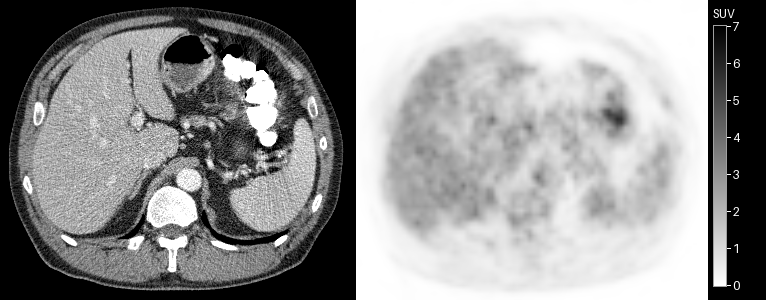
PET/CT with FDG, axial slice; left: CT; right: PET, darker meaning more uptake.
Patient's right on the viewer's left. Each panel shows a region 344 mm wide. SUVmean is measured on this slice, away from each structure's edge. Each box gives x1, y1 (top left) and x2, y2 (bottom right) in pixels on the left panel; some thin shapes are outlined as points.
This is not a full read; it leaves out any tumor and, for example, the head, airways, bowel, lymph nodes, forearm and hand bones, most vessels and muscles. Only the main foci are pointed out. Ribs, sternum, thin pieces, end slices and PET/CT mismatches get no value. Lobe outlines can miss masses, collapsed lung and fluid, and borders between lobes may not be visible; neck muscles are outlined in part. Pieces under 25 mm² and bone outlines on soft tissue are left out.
Abdominal level.
[{"structure": "right adrenal", "location": "x1=132 y1=172 x2=149 y2=197"}, {"structure": "liver", "location": "x1=32 y1=27 x2=185 y2=234", "uptake": "mean SUV 2.2"}, {"structure": "lower lobe of the left lung", "location": "x1=212 y1=230 x2=235 y2=241 and x1=247 y1=236 x2=274 y2=243 and x1=202 y1=215 x2=208 y2=226"}, {"structure": "lower lobe of the right lung", "location": "x1=129 y1=222 x2=141 y2=235"}, {"structure": "pancreas", "location": "x1=186 y1=115 x2=206 y2=126"}, {"structure": "spleen", "location": "x1=230 y1=118 x2=315 y2=231", "uptake": "mean SUV 1.7, below the liver"}, {"structure": "stomach with its contents", "location": "x1=159 y1=33 x2=214 y2=92 and x1=224 y1=102 x2=237 y2=120 and x1=235 y1=147 x2=245 y2=155", "uptake": "mean SUV 0.5, well below the liver"}, {"structure": "aorta", "location": "x1=176 y1=169 x2=200 y2=191", "uptake": "mean SUV 2.4, similar to the liver"}, {"structure": "IVC", "location": "x1=141 y1=150 x2=166 y2=169", "uptake": "mean SUV 2.5, similar to the liver"}, {"structure": "portal or splenic vein", "location": "x1=130 y1=110 x2=143 y2=128 and x1=259 y1=158 x2=268 y2=169"}, {"structure": "left paraspinal muscles", "location": "x1=179 y1=244 x2=268 y2=278", "uptake": "mean SUV 0.6"}, {"structure": "right paraspinal muscles", "location": "x1=73 y1=247 x2=166 y2=277", "uptake": "mean SUV 0.6"}, {"structure": "vertebra", "location": "x1=147 y1=187 x2=197 y2=226 and x1=159 y1=238 x2=185 y2=271"}, {"structure": "right ribs", "location": "x1=33 y1=102 x2=43 y2=124 and x1=24 y1=176 x2=31 y2=192 and x1=62 y1=235 x2=75 y2=245 and x1=129 y1=236 x2=142 y2=249"}, {"structure": "left ribs", "location": "x1=309 y1=98 x2=317 y2=115 and x1=319 y1=138 x2=326 y2=148 and x1=312 y1=195 x2=320 y2=211 and x1=275 y1=235 x2=286 y2=245 and x1=212 y1=241 x2=235 y2=249"}]
There is a focus of increased uptake in the lower chest or upper abdomen, left of the midline (SUV up to 5.7 here), at x1=257 y1=110 x2=268 y2=127.